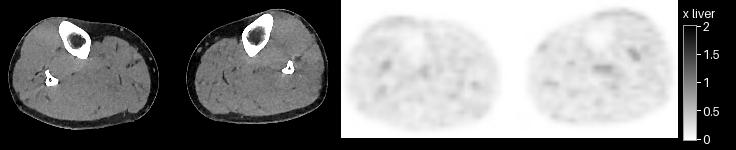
PET/CT with FDG, axial view; left: CT; right: PET, darker meaning more uptake.
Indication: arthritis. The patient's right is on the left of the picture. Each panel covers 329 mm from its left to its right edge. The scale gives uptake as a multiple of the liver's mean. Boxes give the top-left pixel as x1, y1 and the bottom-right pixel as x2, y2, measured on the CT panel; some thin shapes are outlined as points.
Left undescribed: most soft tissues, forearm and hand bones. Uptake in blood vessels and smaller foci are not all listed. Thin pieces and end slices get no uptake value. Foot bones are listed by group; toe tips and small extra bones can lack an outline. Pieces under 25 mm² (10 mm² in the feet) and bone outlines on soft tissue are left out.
Lower legs.
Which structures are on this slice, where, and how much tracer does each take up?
| Structure | Location | Uptake |
|---|---|---|
| left fibula | x1=283 y1=60 x2=294 y2=73 | - |
| right fibula | x1=45 y1=71 x2=58 y2=85 | - |
| left tibia | x1=243 y1=13 x2=274 y2=56 | mean uptake 0.1 times the liver's |
| right tibia | x1=59 y1=20 x2=90 y2=59 | mean uptake 0.1 times the liver's |